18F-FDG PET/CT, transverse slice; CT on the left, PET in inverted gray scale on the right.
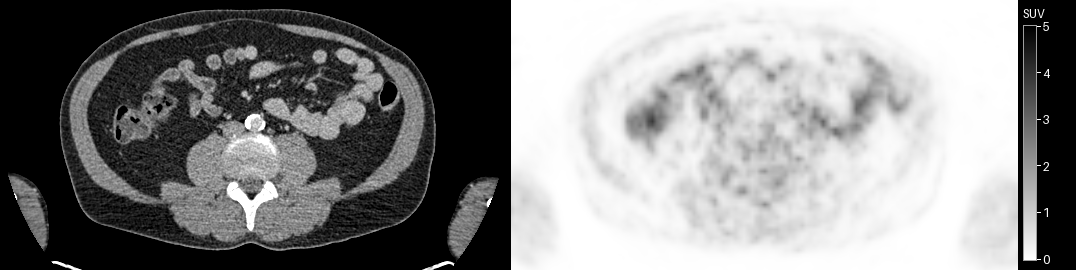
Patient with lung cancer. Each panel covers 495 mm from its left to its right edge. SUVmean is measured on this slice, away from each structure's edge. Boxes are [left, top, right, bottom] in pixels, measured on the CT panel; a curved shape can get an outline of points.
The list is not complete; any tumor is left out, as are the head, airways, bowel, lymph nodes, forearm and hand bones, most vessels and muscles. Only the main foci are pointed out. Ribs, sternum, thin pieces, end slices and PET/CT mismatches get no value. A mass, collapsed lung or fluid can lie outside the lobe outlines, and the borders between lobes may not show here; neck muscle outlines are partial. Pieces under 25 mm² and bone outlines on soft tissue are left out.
Abdominal level.
The aorta is at [246, 114, 263, 129]. IVC: [222, 121, 243, 135]. Left paraspinal muscles, [259, 193, 325, 238], mean SUV 0.6. The right paraspinal muscles are at [176, 198, 243, 238], mean SUV 0.7. Left psoas muscle [278, 134, 314, 181]: mean SUV 0.9. Right psoas muscle, [187, 134, 223, 184], mean SUV 1.0. The vertebrae (parts of two levels) are at [249, 134, 275, 153] and [264, 181, 277, 197] and [227, 182, 237, 194] and outline 236,188 249,201 262,190 271,195 272,198 262,201 255,208 251,229 247,227 246,210 230,197 230,193, mean SUV 1.2.